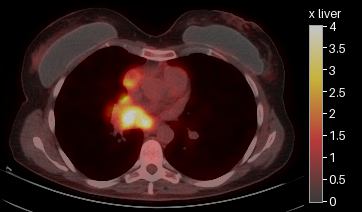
FDG PET/CT, axial view; PET fused with CT.
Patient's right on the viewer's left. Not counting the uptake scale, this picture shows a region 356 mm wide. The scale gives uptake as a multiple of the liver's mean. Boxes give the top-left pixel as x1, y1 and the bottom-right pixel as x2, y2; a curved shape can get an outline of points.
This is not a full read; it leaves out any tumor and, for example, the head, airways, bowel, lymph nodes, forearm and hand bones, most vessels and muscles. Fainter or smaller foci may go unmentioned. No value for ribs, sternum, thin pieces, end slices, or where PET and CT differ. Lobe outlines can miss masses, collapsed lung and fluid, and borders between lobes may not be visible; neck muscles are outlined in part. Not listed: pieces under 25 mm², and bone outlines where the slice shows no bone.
Chest.
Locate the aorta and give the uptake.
At x1=141 y1=76 x2=164 y2=98 and x1=156 y1=125 x2=173 y2=143; mean uptake 0.8 times the liver's.
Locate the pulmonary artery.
At x1=127 y1=103 x2=152 y2=118 and x1=190 y1=133 x2=197 y2=138.
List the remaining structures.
Left ribs: x1=246 y1=75 x2=257 y2=95 and x1=257 y1=106 x2=262 y2=125 and x1=243 y1=138 x2=256 y2=161 and x1=163 y1=160 x2=188 y2=180 and x1=193 y1=172 x2=232 y2=186
Main pulmonary artery: x1=165 y1=70 x2=186 y2=96; mean uptake 0.8 times the liver's
Right deep back muscles: x1=122 y1=180 x2=147 y2=192
Left upper lobe: x1=169 y1=53 x2=256 y2=134; mean uptake 0.2 times the liver's
Left deep back muscles: x1=155 y1=180 x2=184 y2=193
Right ribs: x1=54 y1=78 x2=63 y2=97 and x1=49 y1=111 x2=54 y2=132 and x1=60 y1=150 x2=74 y2=171 and outline 138,160 138,167 133,169 125,178 117,179 114,184 100,187 92,185 87,181 109,181 119,178 129,171
Left lower lobe: x1=165 y1=130 x2=253 y2=179; mean uptake 0.3 times the liver's
Sternum: x1=141 y1=48 x2=176 y2=61
Right upper lobe: x1=55 y1=47 x2=144 y2=124; mean uptake 0.2 times the liver's
Left scapula: x1=249 y1=132 x2=274 y2=161
Right lower lobe: x1=55 y1=122 x2=143 y2=179; mean uptake 0.2 times the liver's
Right scapula: x1=33 y1=137 x2=66 y2=170
Vertebrae (parts of two levels): x1=126 y1=140 x2=178 y2=182 and x1=149 y1=183 x2=152 y2=193; mean uptake 1.0 times the liver's
An area of increased uptake lies in the chest, right of the midline, next to the right upper lobe and the right lower lobe, covering x1=106 y1=92 x2=155 y2=131; peak over 4 x liver, where the scale ends. A focus of increased uptake lies in the chest, right of the midline, next to the right upper lobe, at x1=122 y1=69 x2=137 y2=90; peak uptake 2.8 times the liver's mean.